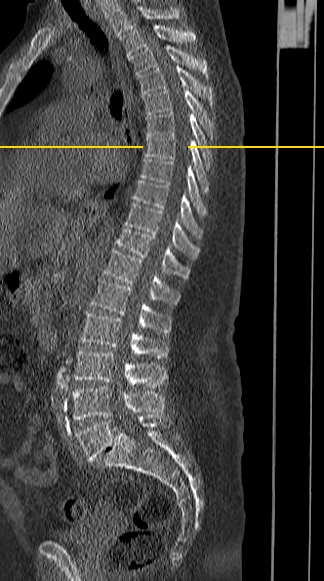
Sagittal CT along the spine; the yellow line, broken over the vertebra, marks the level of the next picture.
Level: T7.
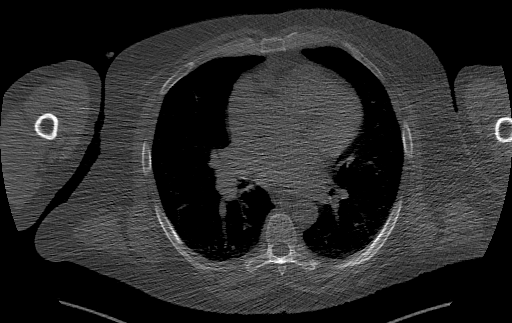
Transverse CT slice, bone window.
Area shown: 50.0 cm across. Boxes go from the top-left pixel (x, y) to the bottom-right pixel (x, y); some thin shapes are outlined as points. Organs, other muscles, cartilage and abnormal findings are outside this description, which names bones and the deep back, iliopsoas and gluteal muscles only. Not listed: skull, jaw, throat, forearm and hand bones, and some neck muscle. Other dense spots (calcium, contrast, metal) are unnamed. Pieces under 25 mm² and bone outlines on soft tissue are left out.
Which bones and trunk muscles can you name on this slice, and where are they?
Structures:
- Part of T6: (279, 265) to (285, 273)
- T7 vertebra: outline (277, 214) (289, 218) (296, 234) (294, 250) (312, 264) (311, 269) (293, 261) (267, 262) (250, 272) (247, 269) (251, 259) (268, 249) (266, 230) (271, 217)
- Left 5th rib: (362, 58) to (381, 77)
- Left 6th rib: (403, 125) to (412, 157)
- Left 7th rib: outline (399, 204) (390, 233) (370, 258) (342, 268) (326, 265) (344, 261) (346, 264) (365, 252) and (297, 244) to (321, 266)
- Right 5th rib: (159, 69) to (186, 93)
- Right 6th rib: (141, 144) to (150, 174)
- Right 7th rib: outline (156, 208) (164, 215) (187, 254) (204, 268) (192, 264) (175, 248) (160, 224) and (242, 257) to (253, 266)
- Sternum: (258, 38) to (287, 52)
- Left humerus: (493, 116) to (511, 143)
- Right humerus: (34, 112) to (58, 140)
- Left deep back muscles: (286, 265) to (324, 284)
- Right deep back muscles: (232, 265) to (276, 285)